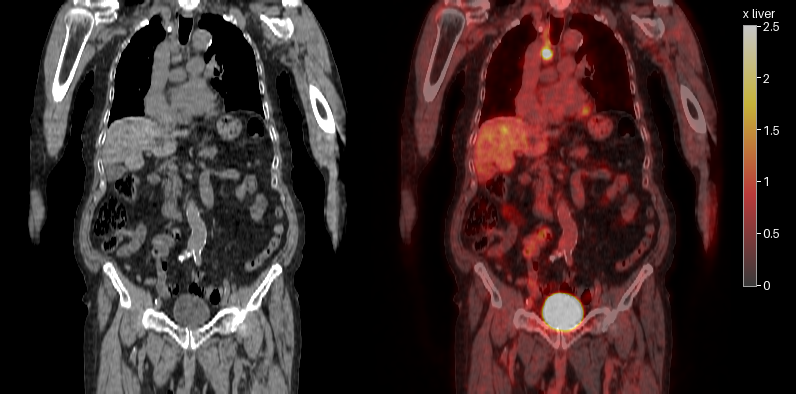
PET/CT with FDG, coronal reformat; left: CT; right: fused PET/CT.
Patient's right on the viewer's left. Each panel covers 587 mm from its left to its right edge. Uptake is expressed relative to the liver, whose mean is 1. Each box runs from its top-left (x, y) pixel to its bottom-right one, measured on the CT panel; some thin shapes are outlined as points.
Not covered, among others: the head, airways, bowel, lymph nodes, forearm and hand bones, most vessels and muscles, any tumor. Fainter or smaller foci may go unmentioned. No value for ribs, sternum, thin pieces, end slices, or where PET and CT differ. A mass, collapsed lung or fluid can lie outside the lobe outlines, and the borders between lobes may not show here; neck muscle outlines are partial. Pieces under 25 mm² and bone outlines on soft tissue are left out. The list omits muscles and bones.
The plane lies in the middle of the trunk.
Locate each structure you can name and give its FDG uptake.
Anatomy and uptake:
- Urinary bladder: (174, 297) to (209, 327); peak above 2.5 times the liver's mean, the top of the scale
- Gallbladder: (105, 163) to (126, 180); mean uptake 0.9 times the liver's
- Liver: (103, 116) to (188, 171); here 1.1 times the whole liver's mean
- Left lower lobe: (231, 103) to (263, 115)
- Right middle lobe: (109, 78) to (149, 121); mean uptake 0.3 times the liver's
- Left upper lobe: (199, 16) to (260, 108); mean uptake 0.2 times the liver's
- Right upper lobe: (115, 16) to (165, 90); mean uptake 0.2 times the liver's
- Pancreas: (163, 169) to (181, 199) and (199, 147) to (217, 158); mean uptake 0.6 times the liver's
- Stomach: (216, 116) to (241, 140); mean uptake 0.7 times the liver's
- Myocardium: (204, 103) to (217, 118)
- Left atrium: (171, 81) to (211, 115); mean uptake 0.7 times the liver's
- Right atrium: (144, 91) to (178, 121); mean uptake 0.7 times the liver's
- Left ventricle: (202, 109) to (209, 115)
- Aorta: (186, 200) to (206, 246) and (193, 31) to (211, 46); mean uptake 0.7 times the liver's
- Left common iliac artery: (193, 247) to (200, 265)
- Left iliac artery: (223, 281) to (229, 299)
- Right common iliac artery: (178, 247) to (192, 262)
- Right iliac artery: (155, 297) to (159, 302)
- Left external iliac or femoral vein: (220, 300) to (225, 309)
- Right external iliac or femoral vein: (154, 300) to (160, 312)
- Inferior vena cava: (160, 119) to (174, 130)
- Portal and splenic vein: (168, 163) to (176, 168) and (199, 163) to (205, 168) and (147, 150) to (151, 155)
- Pulmonary artery: (168, 59) to (202, 80); mean uptake 0.6 times the liver's
A focus of increased uptake lies in the chest, right of the midline, at (170, 44) to (181, 58); peak above 2.5 times the liver's mean, the top of the scale.